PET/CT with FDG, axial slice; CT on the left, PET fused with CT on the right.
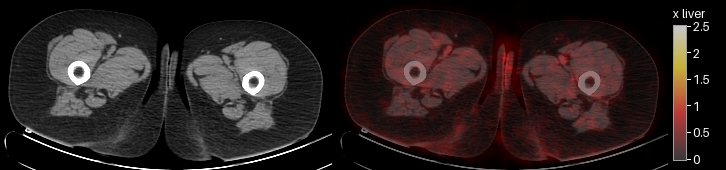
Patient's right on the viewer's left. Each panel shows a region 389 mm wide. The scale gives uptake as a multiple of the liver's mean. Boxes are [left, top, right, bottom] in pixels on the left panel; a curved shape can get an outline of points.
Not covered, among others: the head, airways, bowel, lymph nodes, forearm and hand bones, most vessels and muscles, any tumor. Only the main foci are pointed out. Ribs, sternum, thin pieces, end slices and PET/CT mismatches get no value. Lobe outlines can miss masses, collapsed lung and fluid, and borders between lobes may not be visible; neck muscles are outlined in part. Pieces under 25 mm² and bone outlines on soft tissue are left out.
Level of the upper thighs, below the pelvic bones.
[{"structure": "left gluteus maximus", "location": "[241, 105, 269, 129]", "uptake": "about 0.3 x liver"}, {"structure": "right gluteus maximus", "location": "[58, 93, 86, 114]", "uptake": "about 0.2 x liver"}, {"structure": "left femur", "location": "[242, 71, 263, 94]", "uptake": "about 0.2 x liver"}, {"structure": "right femur", "location": "[68, 61, 89, 84]", "uptake": "about 0.2 x liver"}]